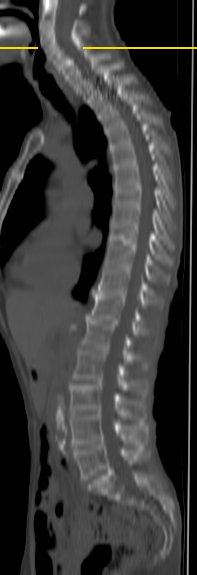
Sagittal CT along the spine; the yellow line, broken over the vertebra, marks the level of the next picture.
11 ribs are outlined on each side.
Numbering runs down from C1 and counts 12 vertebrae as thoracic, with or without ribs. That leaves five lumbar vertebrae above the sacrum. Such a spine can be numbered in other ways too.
Level: C4.
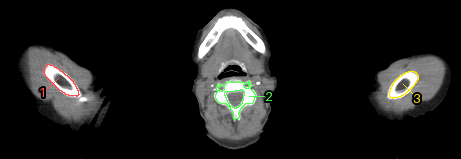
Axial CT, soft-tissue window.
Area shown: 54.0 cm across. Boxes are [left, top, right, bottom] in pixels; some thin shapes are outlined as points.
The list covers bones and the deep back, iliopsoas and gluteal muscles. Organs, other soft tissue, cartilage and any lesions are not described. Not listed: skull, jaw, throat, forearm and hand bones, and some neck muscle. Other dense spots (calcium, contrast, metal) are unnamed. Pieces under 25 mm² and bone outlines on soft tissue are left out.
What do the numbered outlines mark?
1: right humerus
2: C4
3: left humerus